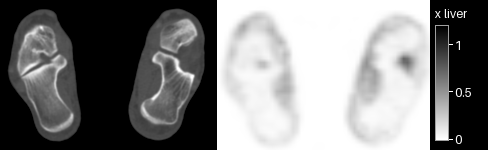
18F-FDG PET/CT, axial view (bone window); left: CT; right: PET, darker meaning more uptake.
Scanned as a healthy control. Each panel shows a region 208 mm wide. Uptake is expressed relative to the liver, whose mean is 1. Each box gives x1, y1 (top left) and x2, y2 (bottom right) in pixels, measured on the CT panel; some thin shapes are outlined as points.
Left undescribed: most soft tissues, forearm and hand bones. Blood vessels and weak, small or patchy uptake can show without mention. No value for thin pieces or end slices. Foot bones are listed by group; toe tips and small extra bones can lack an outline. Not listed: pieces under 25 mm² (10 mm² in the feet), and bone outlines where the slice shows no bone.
Ankle or foot level.
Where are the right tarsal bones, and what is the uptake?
At x1=17 y1=24 x2=73 y2=132; about 0.1 x liver.
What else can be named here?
Left tarsal bones: x1=141 y1=19 x2=196 y2=124; about 0.1 x liver